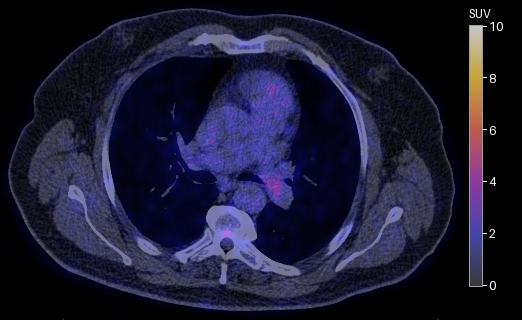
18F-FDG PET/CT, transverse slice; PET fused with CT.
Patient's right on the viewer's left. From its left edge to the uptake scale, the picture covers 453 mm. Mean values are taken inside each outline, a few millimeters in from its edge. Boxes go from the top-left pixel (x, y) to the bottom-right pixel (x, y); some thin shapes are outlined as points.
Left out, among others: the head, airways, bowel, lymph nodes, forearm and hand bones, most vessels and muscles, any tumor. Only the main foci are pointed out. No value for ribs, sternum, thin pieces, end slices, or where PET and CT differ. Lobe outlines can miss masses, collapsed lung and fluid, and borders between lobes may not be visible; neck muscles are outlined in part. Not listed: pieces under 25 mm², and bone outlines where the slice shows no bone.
The slice passes through the chest.
Left lower lobe, (256, 203) to (328, 262), SUVmean 0.6. Right lower lobe at outline (207, 185) (214, 186) (217, 194) (206, 211) (202, 230) (189, 241) (175, 244) (183, 238) (203, 210). The left upper lobe is at (289, 62) to (359, 236), SUVmean 0.5. Right upper lobe (110, 58) to (228, 245): SUVmean 0.6. The right ventricle is at (239, 72) to (292, 113), SUVmean 2.0. Aorta, (209, 106) to (248, 136) and (233, 183) to (266, 213), SUVmean 1.8. Pulmonary artery outline (272, 111) (286, 114) (285, 122) (269, 143) (266, 154) (288, 186) (286, 201) (275, 202) (270, 198) (259, 178) (255, 161) (228, 170) (193, 165) (199, 155) (226, 143) (246, 139) (252, 130) (253, 114): SUVmean 2.0. The left deep back muscles are at (229, 262) to (263, 284), SUVmean 0.6. Right deep back muscles (184, 259) to (218, 279): SUVmean 0.7. Left scapula at outline (394, 207) (401, 208) (402, 212) (396, 220) (384, 227) (378, 240) (337, 269) (343, 260) (365, 249) (376, 239) (389, 212). Right scapula at outline (71, 185) (81, 191) (86, 214) (93, 227) (127, 256) (129, 263) (125, 263) (121, 255) (89, 225) (83, 205) (68, 195). Sternum: (225, 35) to (264, 53). Vertebrae (parts of two levels): outline (213, 206) (231, 206) (248, 215) (252, 228) (243, 234) (240, 247) (251, 254) (260, 267) (227, 256) (235, 245) (229, 236) (218, 242) (223, 253) (193, 259) (212, 244) (215, 231) (228, 229) (234, 232) (246, 224) (243, 216) (239, 219) (237, 210) (226, 208) (216, 211) (217, 216) (208, 217) (212, 223) (210, 227) (207, 212) and (219, 263) to (226, 282). Right ribs at (102, 139) to (114, 205) and outline (207, 229) (211, 234) (209, 243) (184, 262) (180, 261) (176, 254) (201, 239) and (138, 239) to (160, 255). Left ribs: outline (326, 63) (359, 108) (366, 140) (365, 171) (361, 165) (360, 134) (352, 108) (323, 68) and (326, 225) to (351, 255) and outline (252, 235) (255, 236) (250, 242) (261, 254) (276, 263) (297, 269) (297, 273) (286, 275) (265, 269) (261, 261) (244, 247) (244, 240).